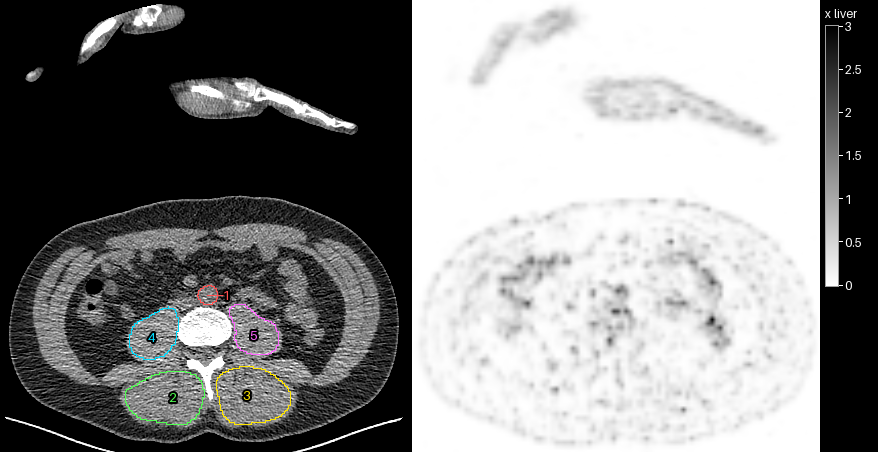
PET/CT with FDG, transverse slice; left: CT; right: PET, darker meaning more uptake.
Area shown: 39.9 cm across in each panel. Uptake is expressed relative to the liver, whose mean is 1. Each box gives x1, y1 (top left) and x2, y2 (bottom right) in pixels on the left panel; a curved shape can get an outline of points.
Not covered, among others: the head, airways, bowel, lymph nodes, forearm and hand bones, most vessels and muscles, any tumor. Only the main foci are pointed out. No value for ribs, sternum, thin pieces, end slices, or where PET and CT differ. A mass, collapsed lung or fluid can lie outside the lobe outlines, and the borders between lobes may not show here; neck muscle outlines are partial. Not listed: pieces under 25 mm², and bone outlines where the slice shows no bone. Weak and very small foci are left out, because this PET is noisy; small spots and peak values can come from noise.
Abdominal level.
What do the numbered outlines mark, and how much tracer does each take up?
1: aorta, mean uptake 0.9 times the liver's
2: right deep back muscles, mean uptake 0.2 times the liver's
3: left deep back muscles, mean uptake 0.2 times the liver's
4: right psoas, mean uptake 0.1 times the liver's
5: left psoas, mean uptake 0.1 times the liver's
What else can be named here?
Inferior vena cava: x1=181 y1=297 x2=192 y2=307
Vertebra: x1=177 y1=308 x2=231 y2=345 and outline 219,357 222,360 221,367 214,368 210,374 208,384 211,397 209,399 202,374 196,368 189,368 188,360 198,361 200,365 207,368; mean uptake 0.6 times the liver's